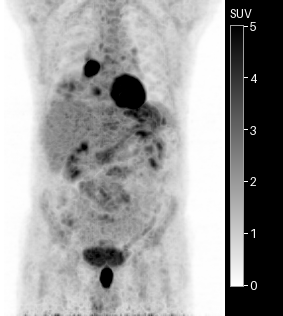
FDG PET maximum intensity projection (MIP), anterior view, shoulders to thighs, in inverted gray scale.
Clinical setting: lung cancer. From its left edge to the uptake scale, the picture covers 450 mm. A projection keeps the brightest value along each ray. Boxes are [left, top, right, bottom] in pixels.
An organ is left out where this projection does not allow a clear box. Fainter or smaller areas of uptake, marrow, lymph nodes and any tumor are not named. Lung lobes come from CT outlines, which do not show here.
| Structure | Location | Uptake |
|---|---|---|
| heart | [83, 60, 146, 117] | peak above SUV 5, the top of the scale |
| liver | [41, 99, 152, 180] | projected value about SUV 2.4 |
| stomach | [82, 97, 165, 177] | peak above SUV 5, the top of the scale |
| left kidney | [128, 124, 167, 174] | peak above SUV 5, the top of the scale |
| right kidney | [59, 132, 100, 183] | peak above SUV 5, the top of the scale |
| urinary bladder | [81, 243, 127, 271] | peak above SUV 5, the top of the scale |
Increased uptake in the chest, right of the midline covers [81, 54, 112, 81] (peak above SUV 5, the top of the scale). There is a focus of increased uptake in the chest, right of the midline (peak above SUV 5, the top of the scale), at [90, 86, 102, 99]. There is a focus of increased uptake over the right lower lobe (peak SUV 4.0 in this picture), at [68, 81, 76, 92].
Further increased uptake at [99, 266, 113, 288] (peak above SUV 5, the top of the scale) lies outside the named organs, though on this projection it may overlap them.